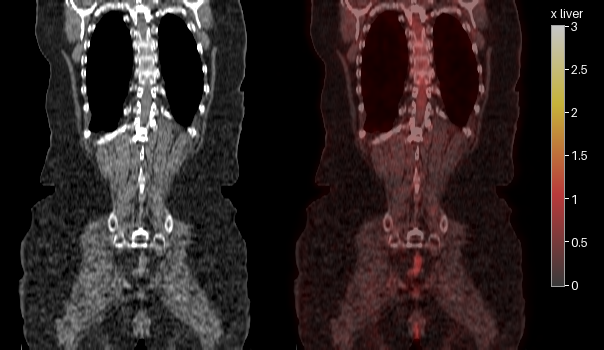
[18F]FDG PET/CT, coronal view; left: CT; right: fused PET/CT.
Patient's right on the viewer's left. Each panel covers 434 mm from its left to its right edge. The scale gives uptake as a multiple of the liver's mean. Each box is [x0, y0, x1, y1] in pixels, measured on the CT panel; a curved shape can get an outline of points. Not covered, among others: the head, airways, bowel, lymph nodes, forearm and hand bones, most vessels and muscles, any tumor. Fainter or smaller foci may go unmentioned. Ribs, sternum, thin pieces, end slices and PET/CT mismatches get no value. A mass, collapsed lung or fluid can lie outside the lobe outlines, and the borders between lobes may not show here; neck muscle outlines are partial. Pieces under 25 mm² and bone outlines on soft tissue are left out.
The plane lies in the back part of the trunk.
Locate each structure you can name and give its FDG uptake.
On this slice:
- Left lower lobe: [159, 16, 201, 121]; mean uptake 0.2 times the liver's
- Right lower lobe: [87, 34, 131, 130]; mean uptake 0.2 times the liver's
- Right upper lobe: [91, 12, 128, 46]; mean uptake 0.2 times the liver's
- Left deep back muscles: [144, 122, 187, 230] and [143, 0, 152, 8]; mean uptake 0.3 times the liver's
- Right deep back muscles: [99, 134, 138, 233] and [119, 0, 134, 5]; mean uptake 0.3 times the liver's
- Left gluteus maximus: [161, 222, 218, 340]; mean uptake 0.2 times the liver's
- Right gluteus maximus: [57, 219, 118, 343]; mean uptake 0.2 times the liver's
- Left ilium: [165, 216, 172, 230]
- Right ilium: [108, 212, 117, 230]
- Sacrum: [128, 228, 165, 246] and [114, 231, 125, 246]; mean uptake 0.3 times the liver's
- Left scapula: outline 184,0 186,0 187,3 197,3 198,0 205,0 205,2 202,2 197,9 197,18 199,24 197,24 194,12 191,8 188,8 188,6 185,5
- Right scapula: outline 66,0 72,0 77,9 90,9 95,3 91,15 86,15 83,19 81,40 80,16 77,11 74,11 71,5 67,5
- Vertebrae (parts of 13 levels): [136, 0, 140, 2] and [153, 0, 156, 5] and [122, 3, 149, 15] and [145, 12, 152, 21] and [131, 16, 136, 24] and [135, 28, 151, 46] and [137, 44, 154, 58] and [138, 59, 155, 71] and [138, 72, 154, 83] and [137, 87, 142, 96] and [151, 87, 155, 96] and [133, 103, 140, 111] and [150, 103, 157, 124] and [130, 119, 147, 140] and [152, 119, 156, 130] and [130, 137, 133, 143] and [140, 147, 143, 158] and [138, 169, 144, 180] and [140, 184, 143, 193]
- Right ribs: [95, 3, 121, 15] and [125, 16, 128, 21] and [89, 25, 94, 30] and [131, 28, 134, 36] and [84, 41, 88, 49] and [133, 44, 135, 49] and [81, 56, 85, 65] and [135, 56, 136, 61] and [81, 69, 85, 77] and [81, 84, 85, 93] and [130, 84, 136, 90] and [83, 103, 88, 111] and [125, 106, 130, 115] and outline 122,125 126,125 126,127 121,131 121,133 116,133 115,136 111,136 110,140 107,140 106,143 97,143 97,141 100,140 100,137 104,137 105,134 111,134 112,131 116,131 117,128 121,128 and [84, 128, 89, 136]
- Left ribs: [166, 6, 185, 15] and [155, 9, 164, 15] and [188, 22, 195, 30] and [151, 28, 156, 33] and [153, 41, 156, 49] and [198, 44, 202, 52] and [203, 66, 206, 74] and [156, 69, 159, 77] and [204, 84, 208, 93] and [157, 84, 163, 93] and [200, 106, 203, 115] and [161, 106, 168, 118] and [188, 128, 195, 136]